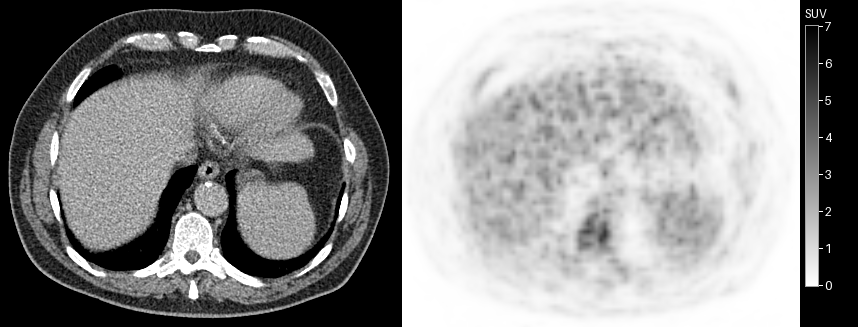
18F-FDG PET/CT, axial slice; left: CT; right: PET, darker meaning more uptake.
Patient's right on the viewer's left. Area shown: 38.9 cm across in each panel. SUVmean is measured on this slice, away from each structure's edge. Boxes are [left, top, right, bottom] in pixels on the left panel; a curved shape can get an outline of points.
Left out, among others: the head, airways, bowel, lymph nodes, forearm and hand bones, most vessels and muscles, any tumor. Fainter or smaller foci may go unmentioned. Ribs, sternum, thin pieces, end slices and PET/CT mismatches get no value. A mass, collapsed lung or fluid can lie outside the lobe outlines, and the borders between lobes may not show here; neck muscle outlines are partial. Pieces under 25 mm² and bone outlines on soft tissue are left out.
Level of the lung bases and upper abdomen.
[{"structure": "liver", "location": "[58, 74, 201, 249] and [282, 134, 310, 158]", "uptake": "SUVmean 2.1"}, {"structure": "left lower lobe", "location": "outline 231,197 231,219 236,235 260,259 269,262 298,259 331,232 318,252 298,269 281,276 251,275 235,267 223,252 222,233 228,221 and [226, 171, 233, 192]", "uptake": "SUVmean 0.7, well below the liver"}, {"structure": "right lower lobe", "location": "outline 190,166 196,168 190,183 180,192 167,220 168,233 164,244 150,263 139,268 108,268 86,258 75,248 68,232 73,242 89,257 100,259 121,254 119,261 123,262 130,254 129,247 135,245 135,252 140,255 145,250 140,246 144,237 154,231 160,240 163,237 159,234 159,223 165,209 163,194 177,171"}, {"structure": "right middle lobe", "location": "outline 112,65 117,75 97,85 79,101 75,99 83,83 106,66"}, {"structure": "spleen", "location": "[237, 182, 315, 258]", "uptake": "SUVmean 2.1, similar to the liver"}, {"structure": "stomach", "location": "[240, 169, 262, 187]"}, {"structure": "myocardium", "location": "[259, 91, 302, 133]", "uptake": "SUVmean 2.0, similar to the liver"}, {"structure": "right ventricle", "location": "[203, 74, 284, 130]", "uptake": "SUVmean 1.7, below the liver"}, {"structure": "aorta", "location": "[194, 182, 227, 215]", "uptake": "SUVmean 1.6, below the liver"}, {"structure": "inferior vena cava", "location": "[169, 143, 194, 165]"}, {"structure": "left deep back muscles", "location": "[199, 274, 251, 299]", "uptake": "SUVmean 0.8"}, {"structure": "right deep back muscles", "location": "[128, 274, 187, 293]", "uptake": "SUVmean 0.8"}, {"structure": "sternum", "location": "[196, 44, 220, 51]"}, {"structure": "vertebrae (parts of two levels)", "location": "[157, 213, 225, 278] and [189, 281, 195, 298]", "uptake": "SUVmean 3.5"}, {"structure": "right ribs", "location": "[68, 68, 90, 98] and [51, 131, 57, 162] and [51, 189, 59, 219] and [66, 246, 104, 275] and [134, 252, 171, 276]"}, {"structure": "left ribs", "location": "[319, 76, 336, 104] and [345, 139, 355, 161] and [339, 194, 347, 219] and [300, 245, 331, 273] and outline 214,249 229,265 264,284 246,284 227,274 212,259"}]